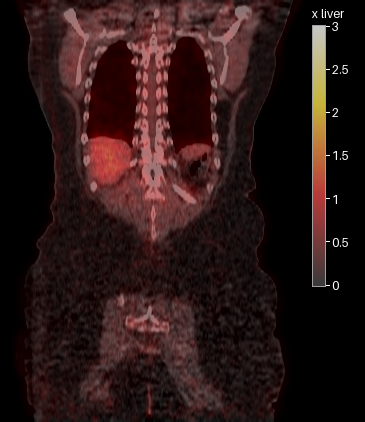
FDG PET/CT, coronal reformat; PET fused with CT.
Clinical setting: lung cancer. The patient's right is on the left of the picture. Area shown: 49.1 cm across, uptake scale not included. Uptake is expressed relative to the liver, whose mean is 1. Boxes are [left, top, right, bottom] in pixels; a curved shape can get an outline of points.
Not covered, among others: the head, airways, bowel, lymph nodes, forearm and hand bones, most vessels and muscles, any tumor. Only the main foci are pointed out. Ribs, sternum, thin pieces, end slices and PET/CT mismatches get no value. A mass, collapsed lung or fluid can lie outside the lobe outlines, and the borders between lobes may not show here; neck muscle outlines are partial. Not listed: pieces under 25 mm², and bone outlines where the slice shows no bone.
The plane lies in the back part of the trunk.
| Structure | Location | Uptake |
|---|---|---|
| liver | [91, 138, 129, 183] | here 1.1 times the whole liver's mean |
| left lower lobe | [168, 47, 210, 149] | mean uptake 0.3 times the liver's |
| right lower lobe | [88, 47, 135, 143] | mean uptake 0.3 times the liver's |
| left upper lobe | [177, 38, 200, 52] | - |
| right upper lobe | [115, 44, 123, 46] | - |
| spleen | [182, 144, 209, 158] | mean uptake 0.6 times the liver's |
| left deep back muscles | [157, 188, 192, 237] and [157, 6, 173, 43] and [154, 297, 169, 318] | mean uptake 0.4 times the liver's |
| right deep back muscles | [119, 188, 149, 233] and [134, 13, 150, 46] and [127, 297, 146, 315] | mean uptake 0.4 times the liver's |
| left gluteus maximus | [164, 306, 220, 408] | mean uptake 0.2 times the liver's |
| right gluteus maximus | [100, 303, 129, 371] and [83, 378, 105, 399] | mean uptake 0.3 times the liver's |
| right ilium | [118, 294, 123, 305] | - |
| sacrum and coccyx | [125, 306, 168, 330] | mean uptake 0.5 times the liver's |
| left scapula | outline 238,6 245,6 246,9 249,9 250,15 239,22 236,33 226,44 227,68 224,80 221,83 225,62 223,44 209,40 209,34 211,34 212,38 221,38 222,34 225,34 237,21 235,9 | mean uptake 0.4 times the liver's |
| right scapula | outline 68,9 73,9 77,24 84,34 93,34 95,38 96,34 102,34 105,31 105,37 102,37 101,40 94,40 93,37 89,37 86,41 80,59 80,80 78,83 76,78 79,56 84,46 84,41 66,18 65,13 68,12 | - |
| vertebrae (parts of 14 levels) | [154, 9, 157, 18] and [152, 25, 154, 30] and [149, 34, 156, 46] and [136, 44, 168, 55] and [140, 56, 148, 68] and [156, 56, 162, 68] and [143, 72, 146, 83] and [156, 72, 160, 83] and [142, 88, 146, 99] and [156, 88, 160, 99] and [142, 106, 146, 115] and [157, 106, 160, 115] and [141, 119, 147, 133] and [156, 119, 162, 133] and [137, 134, 149, 155] and [155, 134, 166, 155] and [139, 153, 165, 174] and [140, 172, 165, 199] and [151, 206, 154, 221] and [151, 225, 155, 240] | - |
| right ribs | [109, 31, 123, 37] and [128, 44, 132, 49] and [95, 47, 105, 55] and [89, 63, 95, 71] and [86, 78, 90, 87] and [84, 94, 89, 102] and [84, 113, 88, 121] and [81, 134, 86, 143] and [84, 156, 88, 165] and [91, 181, 95, 190] | - |
| left ribs | outline 180,28 182,28 183,31 192,31 193,34 200,34 203,43 201,43 200,40 197,40 196,37 191,37 190,33 182,33 181,37 181,34 177,33 177,31 180,30 and [204, 50, 211, 58] and [208, 66, 214, 74] and [212, 78, 216, 87] and [211, 94, 216, 102] and [211, 113, 215, 121] and [212, 134, 217, 146] and [215, 156, 219, 168] and [171, 159, 175, 165] and [207, 184, 212, 193] and outline 174,184 177,184 177,187 181,188 181,190 184,191 185,194 190,194 195,202 187,202 187,200 184,199 183,196 180,196 180,194 177,193 | - |